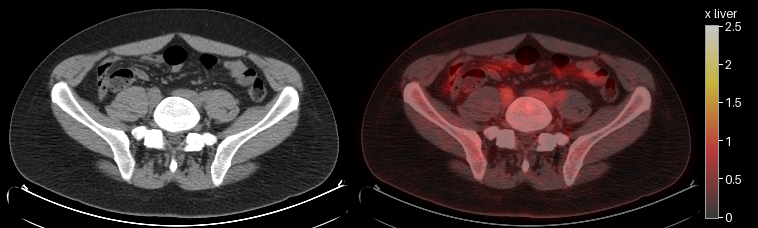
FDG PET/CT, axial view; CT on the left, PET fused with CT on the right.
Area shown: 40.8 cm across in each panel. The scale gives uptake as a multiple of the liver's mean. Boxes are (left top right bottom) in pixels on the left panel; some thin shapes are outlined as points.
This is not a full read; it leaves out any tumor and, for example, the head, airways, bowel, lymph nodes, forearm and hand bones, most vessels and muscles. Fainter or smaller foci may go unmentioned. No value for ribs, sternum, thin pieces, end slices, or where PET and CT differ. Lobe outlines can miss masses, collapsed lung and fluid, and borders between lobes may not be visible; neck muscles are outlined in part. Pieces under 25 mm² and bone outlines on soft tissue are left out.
Pelvic level.
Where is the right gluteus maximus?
At (98 162 114 173).
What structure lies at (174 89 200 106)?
Left iliac vein.
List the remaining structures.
Sacrum: (132 127 160 141) and (188 134 215 144)
Right iliac artery: (149 87 159 94)
Left iliacus: outline 273,100 272,107 261,120 235,133 227,132 229,127 248,111; mean uptake 0.2 times the liver's
Left psoas: (204 91 236 121); mean uptake 0.2 times the liver's
Right iliac vein: (149 94 159 105)
Right deep back muscles: (134 150 168 186); mean uptake 0.2 times the liver's
Left iliac artery: (199 88 210 100)
Right gluteus medius: outline 54,108 103,140 111,151 110,156 88,147 69,134 56,119; mean uptake 0.3 times the liver's
Vertebra: (154 97 198 130) and (148 140 161 148) and (185 141 199 150); mean uptake 0.7 times the liver's
Left gluteus maximus: (232 165 253 177)
Right iliopsoas: (78 88 147 128); mean uptake 0.3 times the liver's
Left gluteus medius: outline 290,114 295,115 295,124 280,142 255,158 239,163 235,161 236,154 244,145; mean uptake 0.2 times the liver's
Left ilium: outline 287,87 296,92 296,108 244,141 232,155 220,183 215,184 211,167 219,145 226,138 259,123; mean uptake 0.4 times the liver's
Left deep back muscles: (179 156 209 188); mean uptake 0.2 times the liver's
Right ilium: outline 60,82 66,84 73,99 96,123 121,131 126,136 128,152 133,160 128,179 122,176 110,145 53,101 52,89; mean uptake 0.5 times the liver's